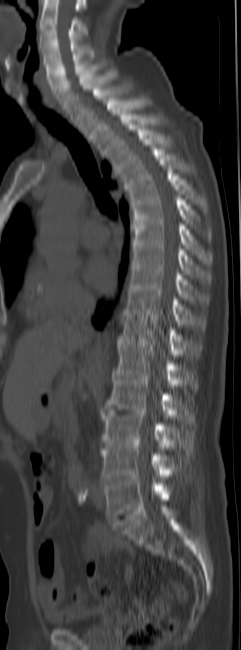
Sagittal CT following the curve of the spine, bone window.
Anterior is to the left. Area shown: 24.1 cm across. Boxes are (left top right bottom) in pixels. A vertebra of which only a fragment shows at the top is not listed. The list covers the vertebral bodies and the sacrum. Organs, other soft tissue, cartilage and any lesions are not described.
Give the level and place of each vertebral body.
Vertebral levels from the top down:
C2: (40 0 59 29) (cut by the top edge)
C3: (40 30 56 44)
C4: (43 45 59 59)
C5: (47 60 62 74)
C6: (50 75 66 89)
C7: (57 90 73 104)
T1: (69 100 87 119)
T2: (81 114 101 134)
T3: (95 129 117 149)
T4: (109 145 132 166)
T5: (121 160 146 184)
T6: (130 179 155 204)
T7: (135 200 162 219)
T8: (135 220 164 244)
T9: (133 248 164 265)
T10: (131 269 162 289)
T11: (126 295 159 315)
T12: (122 320 153 344)
L1: (118 345 152 374)
L2: (111 380 146 409)
L3: (105 415 141 439)
L4: (103 445 138 474)
L5: (105 480 141 514)
Sacrum and coccyx: (113 505 211 634)